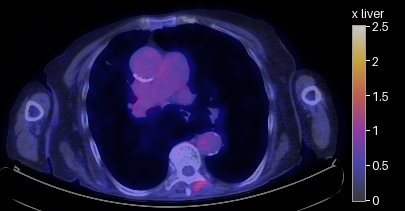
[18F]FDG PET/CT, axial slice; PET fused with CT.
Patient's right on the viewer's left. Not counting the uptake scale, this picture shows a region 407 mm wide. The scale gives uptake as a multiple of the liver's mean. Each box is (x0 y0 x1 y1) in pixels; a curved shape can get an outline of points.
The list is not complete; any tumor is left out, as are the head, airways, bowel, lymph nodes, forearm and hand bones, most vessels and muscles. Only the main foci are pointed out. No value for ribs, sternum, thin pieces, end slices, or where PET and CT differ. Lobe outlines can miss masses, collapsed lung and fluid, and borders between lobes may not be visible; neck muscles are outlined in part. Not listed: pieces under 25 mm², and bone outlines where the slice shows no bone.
The slice passes through the chest.
[{"structure": "left lower lobe", "location": "(188 78 266 182)", "uptake": "mean uptake 0.1 times the liver's"}, {"structure": "right lower lobe", "location": "(98 106 192 189)", "uptake": "mean uptake 0.2 times the liver's"}, {"structure": "left upper lobe", "location": "(156 25 260 106)", "uptake": "mean uptake 0.1 times the liver's"}, {"structure": "right upper lobe", "location": "(87 32 149 150)", "uptake": "mean uptake 0.2 times the liver's"}, {"structure": "aorta", "location": "(129 47 161 78) and (197 131 222 155)", "uptake": "mean uptake 0.8 times the liver's"}, {"structure": "pulmonary artery", "location": "(139 53 188 107)", "uptake": "mean uptake 0.8 times the liver's"}, {"structure": "left deep back muscles", "location": "(192 183 220 194)"}, {"structure": "right deep back muscles", "location": "(164 183 184 195)"}, {"structure": "left humerus", "location": "(301 85 320 104)", "uptake": "mean uptake 0.4 times the liver's"}, {"structure": "right humerus", "location": "(25 100 42 120)", "uptake": "mean uptake 0.4 times the liver's"}, {"structure": "sternum", "location": "(146 17 175 28)"}, {"structure": "vertebrae (parts of two levels)", "location": "(165 144 207 189) and (186 188 190 194)", "uptake": "mean uptake 0.5 times the liver's"}, {"structure": "right ribs", "location": "(89 49 102 66) and (82 84 87 98) and (82 113 87 128) and (90 140 100 164) and (156 164 174 189) and (114 182 151 195)"}, {"structure": "left ribs", "location": "(247 50 260 67) and (267 116 271 133) and (239 159 265 185)"}]